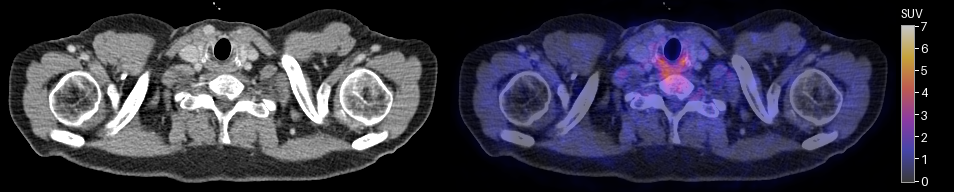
[18F]FDG PET/CT, transverse slice; CT on the left, PET fused with CT on the right.
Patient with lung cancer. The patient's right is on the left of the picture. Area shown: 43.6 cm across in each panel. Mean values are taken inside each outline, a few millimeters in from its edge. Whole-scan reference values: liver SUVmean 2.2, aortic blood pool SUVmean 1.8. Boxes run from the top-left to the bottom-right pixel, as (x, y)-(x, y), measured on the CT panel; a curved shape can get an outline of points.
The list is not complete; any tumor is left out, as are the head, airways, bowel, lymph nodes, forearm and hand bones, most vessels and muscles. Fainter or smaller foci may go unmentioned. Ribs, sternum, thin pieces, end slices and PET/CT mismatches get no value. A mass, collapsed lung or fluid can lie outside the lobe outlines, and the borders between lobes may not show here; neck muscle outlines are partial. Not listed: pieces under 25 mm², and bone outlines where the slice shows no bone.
Level of the thoracic inlet.
Left thyroid lobe: (240, 46)-(246, 62). Right thyroid lobe: (198, 45)-(202, 55). The left deep back muscles are at (229, 115)-(256, 143), SUVmean 0.9. The right deep back muscles are at (186, 112)-(215, 140), SUVmean 0.9. Left clavicle outline (285, 56) (297, 63) (311, 101) (326, 121) (324, 124) (311, 119) (301, 106) (283, 64): SUVmean 0.7. Right clavicle, outline (144, 75) (145, 91) (137, 109) (124, 125) (110, 134) (106, 122), SUVmean 0.6. Left humerus (339, 69)-(392, 124): SUVmean 0.4. The right humerus is at (49, 71)-(100, 125), SUVmean 0.4. Left scapula (353, 131)-(386, 149) and (316, 85)-(329, 119) and (337, 109)-(346, 119): SUVmean 0.7. Right scapula, (51, 129)-(83, 145) and (108, 87)-(118, 112), SUVmean 0.4. Vertebrae (parts of two levels), (208, 75)-(242, 97) and (180, 95)-(212, 109) and outline (203, 101) (213, 101) (213, 105) (223, 115) (232, 110) (236, 104) (244, 107) (234, 112) (227, 121) (225, 131) (228, 143) (220, 138) (222, 124) (216, 112) (203, 105) and (237, 101)-(267, 117), SUVmean 2.2. Right rib at (176, 93)-(184, 100). The left rib is at (264, 100)-(275, 109).
Focal uptake in the lower neck, near the midline, next to the spine, at (207, 56)-(236, 78): peak SUV 4.3 in this picture.